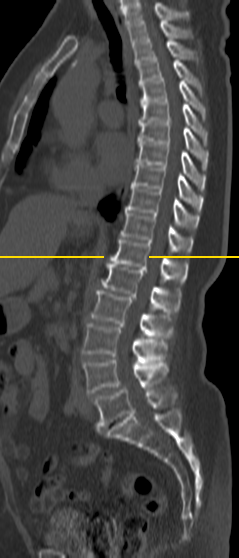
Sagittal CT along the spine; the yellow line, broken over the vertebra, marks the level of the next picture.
The line runs through the body of T12.
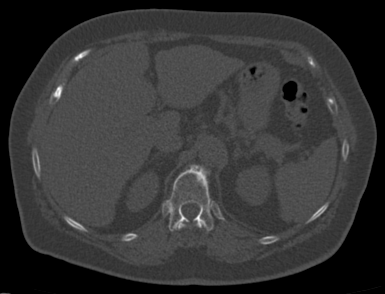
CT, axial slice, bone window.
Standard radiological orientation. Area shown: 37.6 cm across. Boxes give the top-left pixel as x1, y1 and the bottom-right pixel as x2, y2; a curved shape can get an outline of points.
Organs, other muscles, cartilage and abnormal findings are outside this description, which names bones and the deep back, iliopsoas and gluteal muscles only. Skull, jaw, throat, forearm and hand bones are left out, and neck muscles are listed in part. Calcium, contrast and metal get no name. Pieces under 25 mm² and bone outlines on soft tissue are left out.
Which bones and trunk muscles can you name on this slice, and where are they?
[{"structure": "part of T11", "location": "x1=178 y1=222 x2=183 y2=228"}, {"structure": "T12 vertebra", "location": "x1=169 y1=167 x2=213 y2=231"}, {"structure": "left 8th rib", "location": "x1=327 y1=98 x2=336 y2=111"}, {"structure": "left 9th rib", "location": "x1=343 y1=139 x2=348 y2=160"}, {"structure": "left 10th rib", "location": "x1=307 y1=202 x2=328 y2=221"}, {"structure": "left 11th rib", "location": "x1=260 y1=236 x2=279 y2=243"}, {"structure": "left 12th rib", "location": "x1=212 y1=204 x2=225 y2=220"}, {"structure": "right 8th rib", "location": "x1=50 y1=84 x2=63 y2=101"}, {"structure": "right 9th rib", "location": "x1=32 y1=147 x2=39 y2=177"}, {"structure": "right 10th rib", "location": "x1=64 y1=215 x2=86 y2=231"}, {"structure": "right 11th rib", "location": "x1=121 y1=233 x2=136 y2=240"}, {"structure": "right 12th rib", "location": "x1=163 y1=203 x2=168 y2=215"}, {"structure": "left deep back muscles", "location": "x1=198 y1=226 x2=251 y2=258"}, {"structure": "right deep back muscles", "location": "x1=126 y1=227 x2=185 y2=261"}]